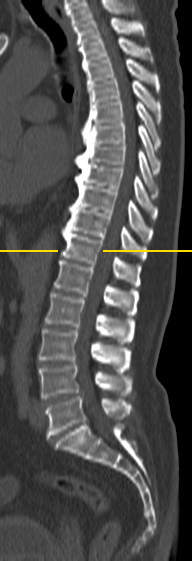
Sagittal CT along the spine; the yellow line, broken over the vertebra, marks the level of the next picture.
The slice is at T12.
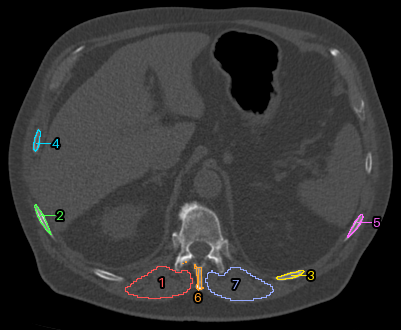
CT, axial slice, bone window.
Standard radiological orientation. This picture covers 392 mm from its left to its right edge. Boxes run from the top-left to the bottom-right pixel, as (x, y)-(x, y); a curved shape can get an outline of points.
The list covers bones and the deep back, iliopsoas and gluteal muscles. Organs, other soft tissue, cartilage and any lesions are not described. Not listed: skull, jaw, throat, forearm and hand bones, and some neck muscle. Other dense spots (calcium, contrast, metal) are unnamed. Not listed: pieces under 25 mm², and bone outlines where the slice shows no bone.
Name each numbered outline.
1: right paraspinal muscles
2: right rib 10
3: left rib 11
4: right rib 9
5: left rib 10
6: T11
7: left paraspinal muscles
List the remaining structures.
T12: (174, 201)-(223, 272)
Left rib 8: (355, 101)-(363, 118)
Left rib 9: (365, 152)-(370, 171)
Left rib 12: (222, 245)-(229, 256)
Right rib 11: (93, 268)-(120, 280)
Right rib 12: (173, 234)-(178, 248)